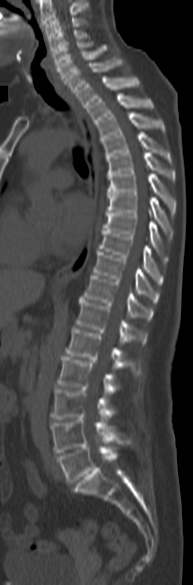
Sagittal CT following the curve of the spine, bone window.
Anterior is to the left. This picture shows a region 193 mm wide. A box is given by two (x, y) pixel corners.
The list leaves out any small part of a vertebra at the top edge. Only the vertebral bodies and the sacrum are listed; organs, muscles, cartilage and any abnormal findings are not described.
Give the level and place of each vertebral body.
C2: (39, 0)-(55, 23) (cut by the top edge). C3: (46, 22)-(59, 35). C4 at (50, 35)-(64, 49). The C5 vertebra is at (53, 48)-(67, 61). C6: (58, 62)-(73, 75). The C7 vertebra is at (66, 72)-(82, 88). The T1 vertebra is at (78, 87)-(95, 103). The T2 vertebra is at (89, 102)-(107, 119). The T3 vertebra is at (97, 118)-(117, 137). T4 at (104, 135)-(126, 155). T5: (108, 153)-(132, 173). T6 at (110, 174)-(134, 191). The T7 vertebra is at (110, 195)-(136, 212). The T8 vertebra is at (107, 213)-(136, 233). T9: (102, 234)-(132, 255). T10: (95, 255)-(124, 278). T11 at (86, 279)-(116, 302). The T12 vertebra is at (78, 303)-(107, 329). L1 at (68, 330)-(99, 356). L2 at (60, 359)-(90, 386). L3 at (55, 390)-(83, 416). L4 at (53, 420)-(85, 451). L5: (60, 449)-(91, 479). Sacrum and coccyx at (74, 465)-(152, 572).